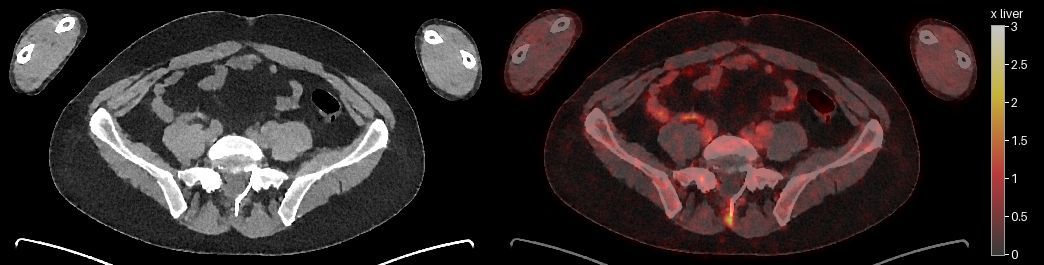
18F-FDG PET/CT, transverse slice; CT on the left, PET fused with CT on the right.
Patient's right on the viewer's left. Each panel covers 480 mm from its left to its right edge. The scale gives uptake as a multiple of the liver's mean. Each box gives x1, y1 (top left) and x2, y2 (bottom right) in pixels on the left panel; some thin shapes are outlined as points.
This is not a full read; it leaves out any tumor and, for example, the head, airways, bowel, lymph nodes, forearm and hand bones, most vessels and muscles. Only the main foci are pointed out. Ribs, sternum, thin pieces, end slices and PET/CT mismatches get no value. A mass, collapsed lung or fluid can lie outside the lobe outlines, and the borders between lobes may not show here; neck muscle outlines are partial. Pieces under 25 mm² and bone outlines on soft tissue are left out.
Pelvic level.
| Structure | Location | Uptake |
|---|---|---|
| left iliac artery | x1=262 y1=122 x2=277 y2=132 | - |
| right iliac artery | x1=210 y1=120 x2=221 y2=130 | - |
| left iliac vein | x1=245 y1=128 x2=269 y2=147 | mean uptake 0.8 times the liver's |
| right iliac vein | x1=205 y1=128 x2=218 y2=142 | - |
| left deep back muscles | x1=241 y1=199 x2=278 y2=235 | mean uptake 0.2 times the liver's |
| right deep back muscles | x1=187 y1=194 x2=229 y2=232 | mean uptake 0.3 times the liver's |
| left gluteus medius | outline 373,153 378,154 377,164 360,183 336,193 320,206 302,212 305,196 319,180 | mean uptake 0.3 times the liver's |
| right gluteus medius | outline 99,142 149,174 160,188 161,203 117,173 97,150 | mean uptake 0.2 times the liver's |
| left psoas | x1=268 y1=122 x2=309 y2=158 | mean uptake 0.2 times the liver's |
| left iliacus | outline 361,133 357,146 346,155 325,162 309,172 299,172 304,163 325,151 343,147 | mean uptake 0.2 times the liver's |
| right psoas | x1=165 y1=123 x2=204 y2=158 | mean uptake 0.2 times the liver's |
| right iliacus | outline 125,139 141,143 155,151 163,159 164,166 159,166 137,155 127,146 | mean uptake 0.2 times the liver's |
| left ilium | outline 377,118 387,125 387,144 356,163 338,167 317,178 302,196 293,221 285,226 278,208 292,182 351,155 | mean uptake 0.5 times the liver's |
| right ilium | outline 99,107 104,107 109,113 113,128 126,149 172,175 187,205 178,218 171,214 156,178 91,131 91,115 | mean uptake 0.5 times the liver's |
| sacrum | outline 254,162 260,167 284,173 287,178 277,187 255,189 252,186 235,212 234,199 251,183 251,173 240,168 and x1=179 y1=164 x2=228 y2=187 | mean uptake 0.6 times the liver's |
| vertebra | x1=209 y1=136 x2=261 y2=155 | mean uptake 0.7 times the liver's |